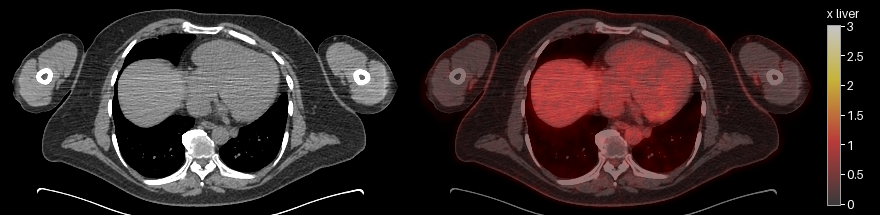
[18F]FDG PET/CT, axial view; left: CT; right: fused PET/CT.
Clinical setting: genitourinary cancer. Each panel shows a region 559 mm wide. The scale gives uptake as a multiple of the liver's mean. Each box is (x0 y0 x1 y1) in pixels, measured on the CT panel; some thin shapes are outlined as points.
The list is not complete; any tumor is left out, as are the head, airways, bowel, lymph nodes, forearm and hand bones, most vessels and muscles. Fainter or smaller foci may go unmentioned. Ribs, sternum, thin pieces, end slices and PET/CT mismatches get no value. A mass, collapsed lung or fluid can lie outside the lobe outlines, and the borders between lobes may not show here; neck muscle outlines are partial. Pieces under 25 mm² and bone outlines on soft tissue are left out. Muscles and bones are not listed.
Level of the lung bases and upper abdomen.
| Structure | Location | Uptake |
|---|---|---|
| liver | (118 62 179 123) | mean uptake on this slice 1.0 times the whole liver's mean |
| lower lobe of the left lung | (218 120 283 172) | about 0.3 x liver |
| lower lobe of the right lung | (113 78 193 177) | about 0.3 x liver |
| middle lobe of the right lung | (118 34 194 76) | about 0.2 x liver |
| upper lobe of the left lung | (259 93 286 129) | about 0.2 x liver |
| heart muscle | outline 257,54 265,55 275,63 278,73 277,91 270,106 260,116 251,120 240,120 234,117 230,110 246,114 263,102 273,82 273,70 270,63 256,60 245,65 236,80 226,88 222,100 217,88 234,65 | about 0.7 x liver |
| right atrium | (186 74 213 111) | about 0.8 x liver |
| left ventricle | (223 61 272 113) | about 0.8 x liver |
| right ventricle | (193 40 256 90) | about 0.8 x liver |
| aorta | (210 127 228 145) | about 0.9 x liver |
| IVC | (186 107 208 116) | - |